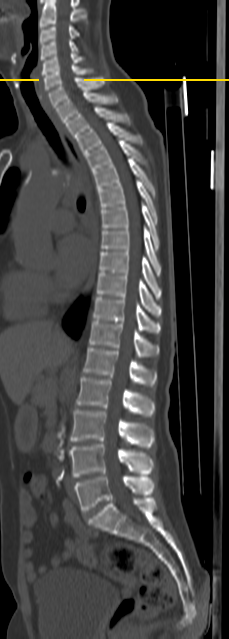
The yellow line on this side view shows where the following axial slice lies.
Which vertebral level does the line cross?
Level: C6.
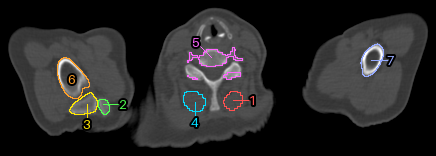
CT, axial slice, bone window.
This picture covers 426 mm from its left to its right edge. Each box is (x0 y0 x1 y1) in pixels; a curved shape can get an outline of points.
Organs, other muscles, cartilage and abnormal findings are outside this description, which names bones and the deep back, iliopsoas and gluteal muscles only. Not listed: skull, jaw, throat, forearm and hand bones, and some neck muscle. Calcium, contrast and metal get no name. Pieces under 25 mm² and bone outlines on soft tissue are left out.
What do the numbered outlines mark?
1: left deep back muscles (part)
2: right clavicle
3: right scapula
4: right deep back muscles (part)
5: C6 vertebra
6: right humerus
7: left humerus
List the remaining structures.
Part of C7: outline 187,64 197,67 210,81 222,77 215,89 217,110 210,110 213,91 209,84 203,79 189,76 186,73 and (224 61 240 73)